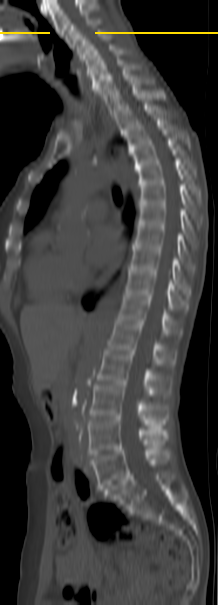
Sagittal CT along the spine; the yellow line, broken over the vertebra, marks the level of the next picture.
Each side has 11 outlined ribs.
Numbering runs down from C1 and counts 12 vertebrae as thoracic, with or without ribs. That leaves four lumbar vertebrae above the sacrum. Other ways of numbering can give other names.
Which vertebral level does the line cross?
The line crosses the C3 vertebral body.
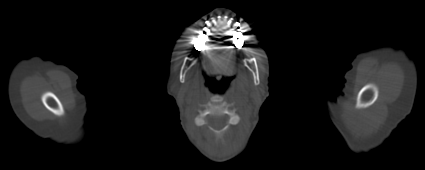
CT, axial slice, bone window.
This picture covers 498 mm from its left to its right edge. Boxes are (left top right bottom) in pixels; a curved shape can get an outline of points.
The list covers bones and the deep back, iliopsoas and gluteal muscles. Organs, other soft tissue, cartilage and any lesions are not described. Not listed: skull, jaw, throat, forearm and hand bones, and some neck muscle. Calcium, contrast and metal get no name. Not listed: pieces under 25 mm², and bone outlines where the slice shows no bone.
Anatomy:
- Part of C2: (211 95 222 101)
- C3 vertebra: (195 102 239 124)
- Part of C4: (210 125 227 141)
- Left humerus: (356 83 378 108)
- Right humerus: (41 90 63 116)